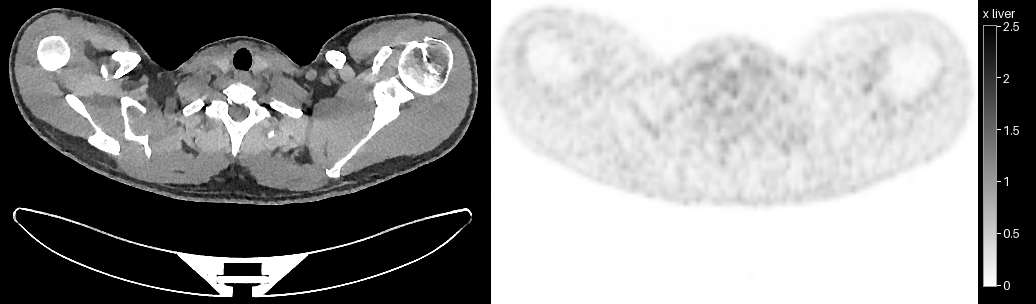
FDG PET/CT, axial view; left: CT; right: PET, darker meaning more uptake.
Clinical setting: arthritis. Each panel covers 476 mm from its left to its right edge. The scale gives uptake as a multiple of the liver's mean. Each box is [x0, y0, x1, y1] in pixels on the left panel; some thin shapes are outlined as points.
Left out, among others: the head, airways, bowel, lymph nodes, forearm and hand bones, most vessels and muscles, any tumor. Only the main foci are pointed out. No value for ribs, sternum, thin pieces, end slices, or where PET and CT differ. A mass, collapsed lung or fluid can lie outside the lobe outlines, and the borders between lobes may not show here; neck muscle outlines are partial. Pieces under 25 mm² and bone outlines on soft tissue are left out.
Level of the thoracic inlet.
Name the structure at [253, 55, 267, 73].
Left thyroid lobe.
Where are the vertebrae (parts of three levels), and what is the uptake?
At [225, 84, 254, 98] and [210, 98, 264, 147] and [264, 127, 275, 140]; mean uptake 0.6 times the liver's.
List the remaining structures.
Right scapula: outline 69,94 75,95 86,106 98,125 113,133 121,120 114,100 133,105 124,114 126,135 133,140 143,138 148,156 134,146 119,156 100,149 95,143 101,138 92,123 70,105 and [71, 55, 111, 83]; mean uptake 0.3 times the liver's
Right deep back muscles: [198, 122, 228, 162]; mean uptake 0.3 times the liver's
Left clavicle: [322, 48, 343, 66]
Right thyroid lobe: [216, 55, 232, 72]
Right clavicle: [115, 50, 143, 73]; mean uptake 0.2 times the liver's
Left deep back muscles: [243, 128, 271, 165]; mean uptake 0.3 times the liver's
Left humerus: [399, 38, 453, 95]; mean uptake 0.1 times the liver's
Left scapula: outline 391,78 403,82 415,98 402,104 398,115 357,150 341,168 340,175 334,178 330,171 373,130 379,112 377,88 and [376, 47, 390, 66]; mean uptake 0.4 times the liver's
Left rib: [267, 101, 302, 116]
Right humerus: [35, 31, 75, 73]; mean uptake 0.1 times the liver's
Right rib: [182, 98, 204, 114]